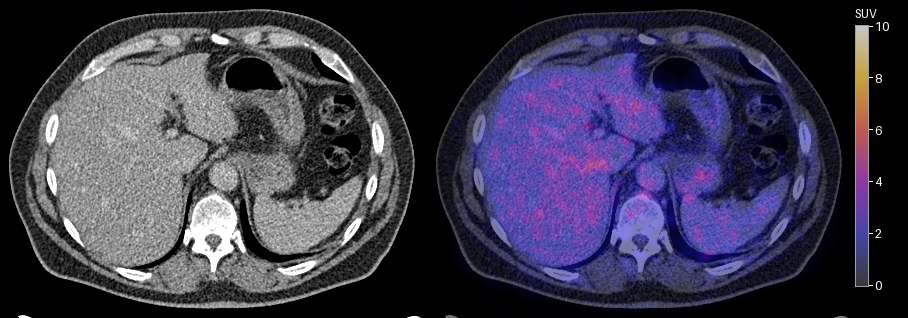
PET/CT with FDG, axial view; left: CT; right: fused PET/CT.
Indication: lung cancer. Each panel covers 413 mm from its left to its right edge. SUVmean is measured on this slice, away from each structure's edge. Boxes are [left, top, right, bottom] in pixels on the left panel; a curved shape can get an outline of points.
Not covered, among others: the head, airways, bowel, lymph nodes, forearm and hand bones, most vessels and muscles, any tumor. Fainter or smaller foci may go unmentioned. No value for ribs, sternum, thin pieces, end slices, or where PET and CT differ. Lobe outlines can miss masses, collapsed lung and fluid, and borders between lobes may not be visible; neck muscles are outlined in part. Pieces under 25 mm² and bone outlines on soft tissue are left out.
Level of the lung bases and upper abdomen.
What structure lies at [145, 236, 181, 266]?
Lower lobe of the right lung.
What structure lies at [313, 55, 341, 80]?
Upper lobe of the left lung.
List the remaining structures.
Portal or splenic vein: [165, 127, 178, 137] and [170, 107, 180, 120]
Spleen: [253, 178, 360, 252]; mean SUV 2.2, below the liver
Aorta: [210, 162, 237, 191]; mean SUV 2.5, similar to the liver
Left paraspinal muscles: [219, 258, 272, 288]; mean SUV 0.9
Liver: [53, 53, 238, 264]; mean SUV 2.6
IVC: [178, 155, 198, 172]; mean SUV 2.4, similar to the liver
Lower lobe of the left lung: outline 242,202 249,229 265,250 278,255 300,255 291,260 273,261 256,254 245,240 241,220
Right paraspinal muscles: [159, 256, 207, 288]; mean SUV 1.0
Left ribs: [324, 55, 354, 81] and [373, 125, 381, 154] and [365, 176, 375, 200] and [342, 219, 358, 244] and [232, 231, 244, 250] and [278, 261, 314, 274]
Stomach with its contents: [219, 56, 304, 195]; mean SUV 1.5; in or next to it: SUV up to 4.5 here
Vertebrae (parts of two levels): [190, 195, 236, 249] and [196, 249, 230, 271]; mean SUV 2.3
Right ribs: [82, 61, 103, 78] and [47, 116, 57, 143] and [47, 170, 55, 195] and [65, 219, 83, 246] and [184, 230, 191, 242] and [118, 269, 151, 280]